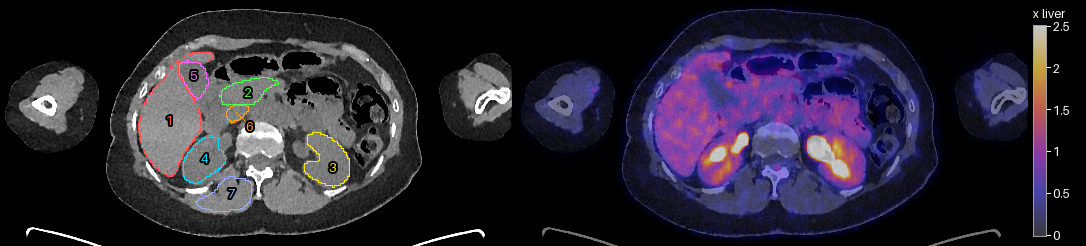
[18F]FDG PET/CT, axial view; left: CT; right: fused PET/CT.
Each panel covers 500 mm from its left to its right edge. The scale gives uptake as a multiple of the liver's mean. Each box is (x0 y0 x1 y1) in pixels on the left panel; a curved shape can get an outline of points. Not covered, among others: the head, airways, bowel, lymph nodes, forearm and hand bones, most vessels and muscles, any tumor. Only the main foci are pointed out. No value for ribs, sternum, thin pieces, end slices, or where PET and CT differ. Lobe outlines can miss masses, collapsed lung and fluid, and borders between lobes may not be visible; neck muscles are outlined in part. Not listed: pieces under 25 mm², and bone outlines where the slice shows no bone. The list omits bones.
The slice passes through the abdomen.
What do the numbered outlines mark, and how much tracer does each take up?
1: liver, here 1.0 times the whole liver's mean
2: pancreas, mean uptake 0.8 times the liver's
3: left kidney, mean uptake 1.9 times the liver's
4: right kidney, mean uptake 1.9 times the liver's
5: gallbladder, mean uptake 0.6 times the liver's
6: inferior vena cava, mean uptake 0.8 times the liver's
7: right deep back muscles, mean uptake 0.3 times the liver's
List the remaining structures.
Stomach: (226 49 326 81); mean uptake 0.5 times the liver's
Aorta: (259 105 275 119)
Left deep back muscles: (263 176 317 212); mean uptake 0.2 times the liver's
Increased uptake in or close to the left kidney lies at (291 136 333 177) and (318 143 323 154); brightest of these: peak above 2.5 times the liver's mean, the top of the scale. On PET there is increased uptake at (192 147 209 162) and (215 133 232 152), in or next to the right kidney (highest among them: peak above 2.5 times the liver's mean, the top of the scale).